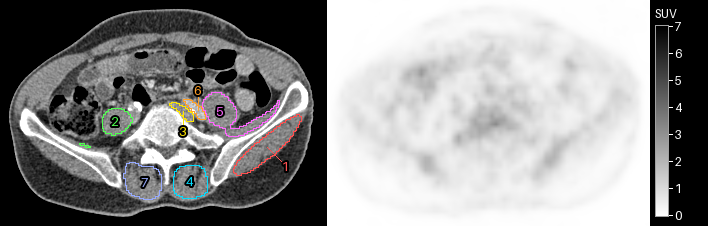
FDG PET/CT, axial view; left: CT; right: PET, darker meaning more uptake.
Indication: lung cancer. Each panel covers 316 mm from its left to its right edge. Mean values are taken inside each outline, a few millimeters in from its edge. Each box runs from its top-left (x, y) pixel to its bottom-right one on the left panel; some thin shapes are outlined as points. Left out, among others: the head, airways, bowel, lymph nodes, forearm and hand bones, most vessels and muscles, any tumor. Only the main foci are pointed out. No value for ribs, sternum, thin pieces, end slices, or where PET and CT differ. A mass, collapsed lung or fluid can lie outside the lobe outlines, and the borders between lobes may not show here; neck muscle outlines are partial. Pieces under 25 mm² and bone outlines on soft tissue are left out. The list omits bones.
Pelvis.
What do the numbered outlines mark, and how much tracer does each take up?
1: left gluteus medius, SUVmean 0.5
2: right psoas and iliacus, SUVmean 0.7
3: left iliac vein
4: left deep back muscles, SUVmean 0.5
5: left iliopsoas, SUVmean 0.7
6: left iliac artery
7: right deep back muscles, SUVmean 0.5
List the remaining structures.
Right iliac artery: (128, 102) to (139, 110)
Right iliac vein: (129, 112) to (138, 122)
Right gluteus medius: outline (34, 139) (55, 146) (90, 166) (98, 178) (91, 181) (69, 172) (37, 150) (32, 144); SUVmean 0.5